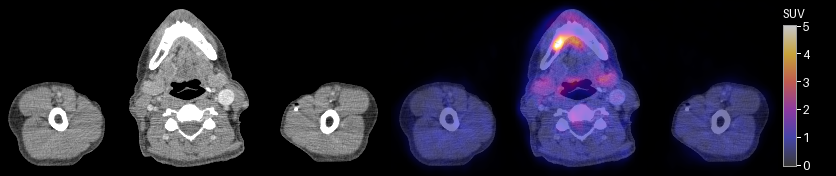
[18F]FDG PET/CT, axial view; CT on the left, PET fused with CT on the right.
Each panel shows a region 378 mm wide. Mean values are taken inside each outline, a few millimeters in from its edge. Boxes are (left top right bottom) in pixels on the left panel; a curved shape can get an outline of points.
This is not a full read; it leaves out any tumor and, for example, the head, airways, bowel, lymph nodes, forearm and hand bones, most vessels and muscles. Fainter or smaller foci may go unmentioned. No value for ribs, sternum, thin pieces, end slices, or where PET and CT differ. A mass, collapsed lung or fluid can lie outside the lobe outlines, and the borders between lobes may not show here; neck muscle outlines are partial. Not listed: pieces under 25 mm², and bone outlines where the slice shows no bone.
Level of the middle cervical spine.
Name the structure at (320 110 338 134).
Left humerus, SUVmean 0.5.
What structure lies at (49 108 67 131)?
Right humerus, SUVmean 0.7.
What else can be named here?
Cervical vertebrae (parts of two levels): (178 105 201 121) and (208 108 217 114) and (164 109 175 114) and (165 118 177 130) and (179 118 213 141); SUVmean 1.5
A focus of increased uptake lies at the level of the middle of the neck, over 4 cm in front of the spine, at (161 34 190 51); peak above SUV 5, the top of the scale.